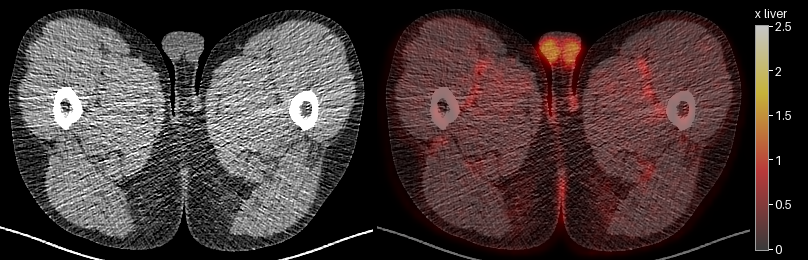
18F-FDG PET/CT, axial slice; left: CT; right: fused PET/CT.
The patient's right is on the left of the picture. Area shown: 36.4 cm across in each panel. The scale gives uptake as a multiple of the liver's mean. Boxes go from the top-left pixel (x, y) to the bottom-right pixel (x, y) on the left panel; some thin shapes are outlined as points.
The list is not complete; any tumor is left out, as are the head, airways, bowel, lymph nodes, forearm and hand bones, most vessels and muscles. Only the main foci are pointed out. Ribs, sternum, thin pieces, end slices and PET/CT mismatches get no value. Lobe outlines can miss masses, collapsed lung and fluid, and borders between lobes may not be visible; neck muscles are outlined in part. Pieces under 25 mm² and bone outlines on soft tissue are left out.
Level of the upper thighs, below the pelvic bones.
On this slice:
Left gluteus maximus: (239, 144) to (316, 231); about 0.2 x liver
Right gluteus maximus: (51, 148) to (127, 229); about 0.2 x liver
Left femur: (289, 90) to (318, 130); about 0.3 x liver
Right femur: (53, 86) to (82, 128); about 0.3 x liver